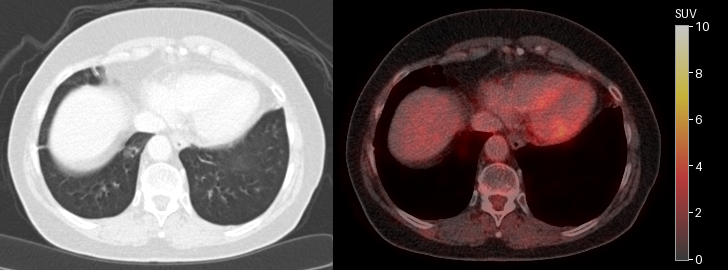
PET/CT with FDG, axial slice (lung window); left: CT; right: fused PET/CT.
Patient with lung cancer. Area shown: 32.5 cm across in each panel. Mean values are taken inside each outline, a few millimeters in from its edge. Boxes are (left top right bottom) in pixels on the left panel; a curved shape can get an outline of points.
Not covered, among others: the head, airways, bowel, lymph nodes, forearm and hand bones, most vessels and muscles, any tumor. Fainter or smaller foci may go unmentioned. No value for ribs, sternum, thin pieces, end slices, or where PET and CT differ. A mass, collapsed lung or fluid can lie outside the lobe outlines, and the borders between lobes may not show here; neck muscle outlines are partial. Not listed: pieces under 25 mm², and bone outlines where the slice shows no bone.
Level of the lung bases and upper abdomen.
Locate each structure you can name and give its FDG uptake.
The liver is at (52 89 125 160), mean SUV 2.0. Lower lobe of the left lung (178 107 288 225): mean SUV 0.3. Lower lobe of the right lung, (38 89 144 219), mean SUV 0.2. Middle lobe of the right lung: (57 66 106 90). The heart muscle is at (190 80 260 143), mean SUV 3.1. Right atrium, (143 87 176 120), mean SUV 2.1. Left ventricle, (206 87 253 130), mean SUV 2.1. Right ventricle, (160 71 234 113), mean SUV 1.6. Aorta (147 135 171 160): mean SUV 1.7. IVC (134 111 165 131): mean SUV 2.0. The left paraspinal muscles are at (166 215 213 245), mean SUV 1.1. Right paraspinal muscles, (106 215 156 242), mean SUV 0.9. The vertebrae (parts of two levels) are at (141 163 182 207) and (144 206 176 223), mean SUV 1.2. Right ribs: (57 72 71 82) and (38 106 46 119) and (32 146 39 173) and (61 211 97 228). The left ribs are at (272 86 285 100) and (287 124 293 143) and (283 164 293 188) and (180 193 187 207) and (224 220 259 236).